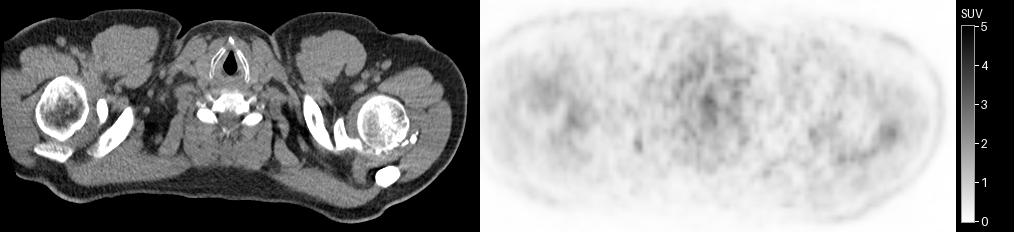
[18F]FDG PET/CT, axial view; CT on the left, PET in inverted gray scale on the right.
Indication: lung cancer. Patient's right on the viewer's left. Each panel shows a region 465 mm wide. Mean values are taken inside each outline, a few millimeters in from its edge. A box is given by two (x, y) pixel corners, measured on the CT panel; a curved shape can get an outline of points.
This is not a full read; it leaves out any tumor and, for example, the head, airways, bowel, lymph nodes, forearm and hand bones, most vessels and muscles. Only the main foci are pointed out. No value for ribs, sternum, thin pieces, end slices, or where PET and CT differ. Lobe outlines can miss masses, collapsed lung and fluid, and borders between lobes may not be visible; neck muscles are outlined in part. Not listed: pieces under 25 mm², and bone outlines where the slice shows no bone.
Lower neck.
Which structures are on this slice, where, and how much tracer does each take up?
Anatomy and uptake:
Left thyroid lobe: (250, 72)-(257, 84)
Right thyroid lobe: (201, 68)-(208, 81)
Left deep back muscles (part): (234, 130)-(265, 164); SUVmean 0.9
Right deep back muscles (part): (186, 125)-(217, 158); SUVmean 1.0
Left clavicle: (303, 94)-(333, 150); SUVmean 0.5
Right clavicle: (94, 108)-(133, 155); SUVmean 0.6
Left humerus: (357, 95)-(408, 153); SUVmean 0.7
Right humerus: (36, 76)-(88, 141); SUVmean 1.0
Left scapula: (332, 119)-(378, 154) and (376, 166)-(399, 186); SUVmean 1.0
Right scapula: (36, 142)-(72, 161) and (97, 99)-(107, 123); SUVmean 0.7
Cervical vertebrae (parts of two levels): (208, 93)-(256, 112) and (197, 102)-(205, 107) and (257, 105)-(263, 109) and (198, 108)-(216, 118) and (243, 113)-(260, 124) and (244, 113)-(256, 120) and (198, 116)-(216, 123); SUVmean 2.2